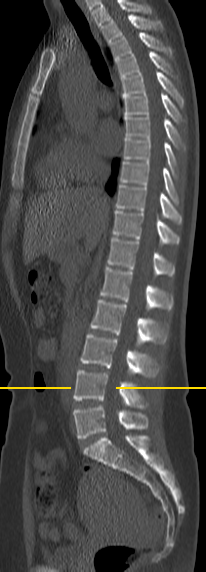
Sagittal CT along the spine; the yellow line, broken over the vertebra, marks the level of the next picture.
The line crosses the L4 vertebral body.
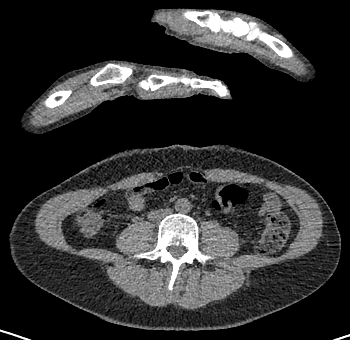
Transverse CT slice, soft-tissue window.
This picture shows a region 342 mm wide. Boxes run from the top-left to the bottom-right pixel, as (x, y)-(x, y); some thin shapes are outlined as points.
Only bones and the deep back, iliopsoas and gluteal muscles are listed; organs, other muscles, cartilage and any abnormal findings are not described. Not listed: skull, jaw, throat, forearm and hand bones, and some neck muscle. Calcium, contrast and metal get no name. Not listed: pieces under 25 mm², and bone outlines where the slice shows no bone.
The L4 vertebra is at outline (172, 214) (183, 214) (196, 222) (197, 250) (209, 258) (181, 262) (169, 289) (173, 262) (169, 259) (161, 261) (160, 256) (154, 259) (135, 256) (149, 253) (158, 246) (161, 220). Left paraspinal muscles at (178, 263)-(242, 307). Right paraspinal muscles: (110, 262)-(168, 303). Left psoas muscle: (201, 220)-(237, 255). Right psoas muscle at (118, 219)-(154, 252).